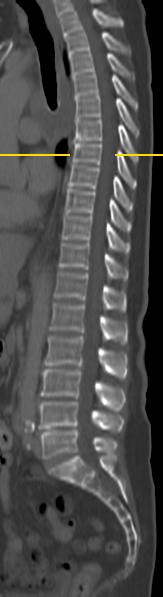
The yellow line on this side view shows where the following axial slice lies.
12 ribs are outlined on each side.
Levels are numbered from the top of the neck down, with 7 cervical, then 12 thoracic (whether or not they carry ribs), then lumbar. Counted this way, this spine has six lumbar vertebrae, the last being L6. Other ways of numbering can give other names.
The line runs through the body of T8.
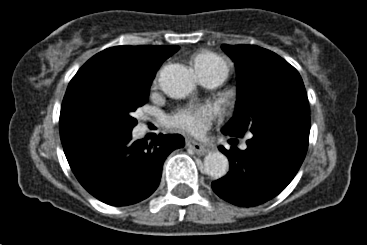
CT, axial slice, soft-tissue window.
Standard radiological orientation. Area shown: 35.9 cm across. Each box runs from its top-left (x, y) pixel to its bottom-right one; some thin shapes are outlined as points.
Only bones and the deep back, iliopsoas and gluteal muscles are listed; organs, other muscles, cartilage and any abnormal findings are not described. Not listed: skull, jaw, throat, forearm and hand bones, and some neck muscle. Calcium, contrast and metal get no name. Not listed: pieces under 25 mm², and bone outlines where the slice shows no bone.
Structures:
- Part of T7: (180, 209) to (184, 219)
- T8 vertebra: outline (175, 155) (187, 155) (193, 162) (197, 194) (208, 200) (211, 210) (197, 202) (168, 202) (156, 211) (149, 208) (152, 200) (168, 192) (182, 200) (194, 194) (194, 189) (185, 182) (178, 182) (169, 190) (166, 166)
- Left 5th rib: (286, 57) to (301, 70)
- Left 6th rib: (308, 89) to (314, 104)
- Left 7th rib: (309, 125) to (316, 144)
- Left 8th rib: (268, 172) to (301, 208)
- Right 4th rib: (101, 38) to (122, 48)
- Right 5th rib: (65, 66) to (77, 81)
- Right 6th rib: (52, 103) to (59, 122)
- Right 7th rib: (57, 149) to (68, 176)
- Right 8th rib: (91, 200) to (121, 213)
- Sternum: (166, 33) to (201, 42)
- Left deep back muscles: (186, 206) to (230, 222)
- Right deep back muscles: (138, 205) to (177, 222)